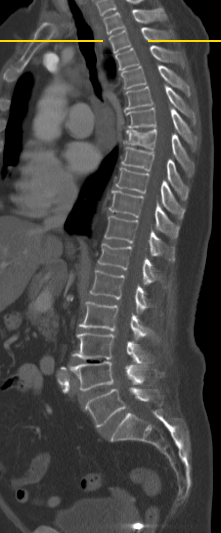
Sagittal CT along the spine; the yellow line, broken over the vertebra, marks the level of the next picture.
The slice is at T2.
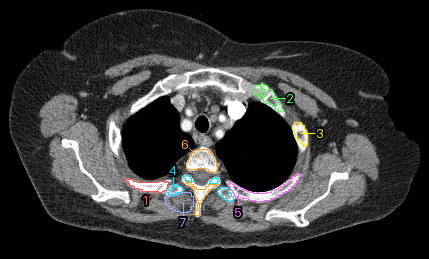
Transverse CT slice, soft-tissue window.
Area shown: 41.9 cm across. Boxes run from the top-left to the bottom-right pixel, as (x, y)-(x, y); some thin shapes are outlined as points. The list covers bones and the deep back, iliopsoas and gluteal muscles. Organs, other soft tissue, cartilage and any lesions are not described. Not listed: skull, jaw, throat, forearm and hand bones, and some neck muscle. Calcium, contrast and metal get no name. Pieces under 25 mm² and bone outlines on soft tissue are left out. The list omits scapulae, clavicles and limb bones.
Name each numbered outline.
1: right 3rd rib
2: left 1st rib
3: left 2nd rib
4: T3 vertebra
5: left 3rd rib
6: T2 vertebra
7: right deep back muscles
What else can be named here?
Right 1st rib: outline (169, 75) (173, 80) (171, 89) (169, 85) (167, 92) (157, 95) (132, 111) (132, 105) (138, 99) (147, 95) (160, 79) (167, 78)
Right 2nd rib: (109, 121)-(119, 151)
Sternum: (185, 68)-(242, 91)
Left deep back muscles: (203, 195)-(231, 215)